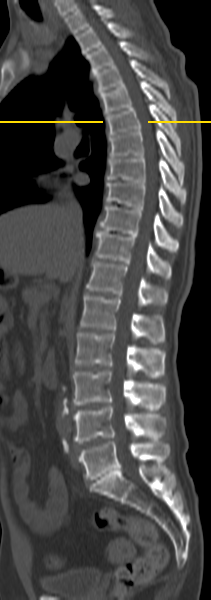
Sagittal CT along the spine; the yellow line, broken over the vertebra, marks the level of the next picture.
Level: T6.
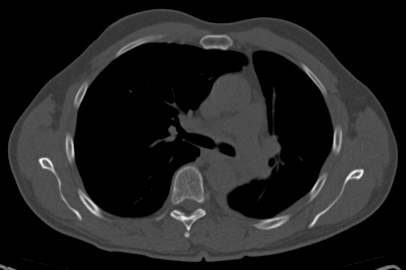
Axial CT, bone window.
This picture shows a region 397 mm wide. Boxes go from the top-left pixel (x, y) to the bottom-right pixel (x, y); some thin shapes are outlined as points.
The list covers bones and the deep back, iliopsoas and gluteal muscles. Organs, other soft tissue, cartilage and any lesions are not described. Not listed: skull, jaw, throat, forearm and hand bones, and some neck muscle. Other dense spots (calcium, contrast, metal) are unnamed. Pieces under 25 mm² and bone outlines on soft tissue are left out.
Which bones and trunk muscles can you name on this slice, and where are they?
Anatomy:
T6 vertebra: (171, 165) to (202, 203) and (170, 210) to (205, 229)
Left 3rd rib: (302, 65) to (326, 95)
Left 4th rib: (333, 128) to (341, 155)
Left 5th rib: (309, 174) to (325, 201)
Left 6th rib: (253, 216) to (288, 229)
Right 3rd rib: (115, 37) to (152, 56)
Right 4th rib: (75, 83) to (86, 108)
Right 5th rib: (65, 136) to (74, 164)
Right 6th rib: (79, 189) to (103, 218)
Sternum: (200, 35) to (232, 49)
Left scapula: outline (354, 169) (363, 170) (361, 177) (349, 180) (337, 200) (310, 226) (314, 217) (336, 198) (345, 178)
Right scapula: outline (41, 157) (47, 157) (52, 162) (60, 180) (62, 194) (67, 202) (78, 211) (80, 219) (62, 199) (55, 175) (40, 165) (39, 159)
Left deep back muscles: (193, 219) to (235, 242)
Right deep back muscles: (150, 219) to (183, 244)